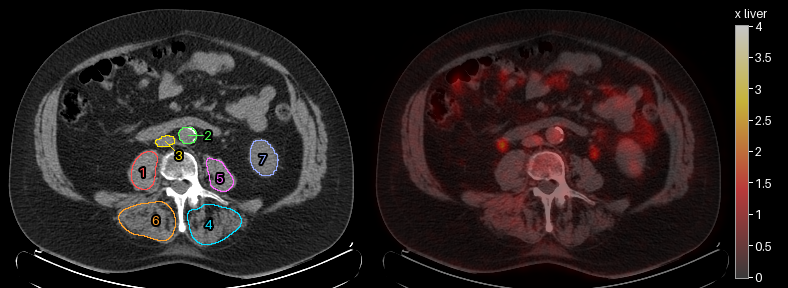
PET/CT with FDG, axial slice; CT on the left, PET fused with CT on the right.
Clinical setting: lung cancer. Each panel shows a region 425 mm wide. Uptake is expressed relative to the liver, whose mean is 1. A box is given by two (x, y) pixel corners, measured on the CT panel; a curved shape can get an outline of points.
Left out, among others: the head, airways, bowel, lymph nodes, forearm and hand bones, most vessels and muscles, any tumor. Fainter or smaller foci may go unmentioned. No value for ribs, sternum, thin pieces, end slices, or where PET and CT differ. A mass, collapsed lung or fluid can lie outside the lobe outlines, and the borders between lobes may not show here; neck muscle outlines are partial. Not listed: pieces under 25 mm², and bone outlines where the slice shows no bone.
Abdomen.
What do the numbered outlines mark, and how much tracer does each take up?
1: right psoas muscle, about 0.4 x liver
2: aorta, about 1.0 x liver
3: IVC
4: left paraspinal muscles, about 0.2 x liver
5: left psoas muscle, about 0.3 x liver
6: right paraspinal muscles, about 0.4 x liver
7: left kidney
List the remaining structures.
Vertebra: outline (178, 151) (193, 157) (199, 185) (227, 203) (199, 194) (195, 199) (191, 194) (187, 196) (182, 207) (182, 231) (179, 229) (178, 206) (175, 199) (167, 194) (167, 189) (182, 195) (193, 184) (186, 178) (167, 179) (161, 173) (163, 158); about 0.8 x liver